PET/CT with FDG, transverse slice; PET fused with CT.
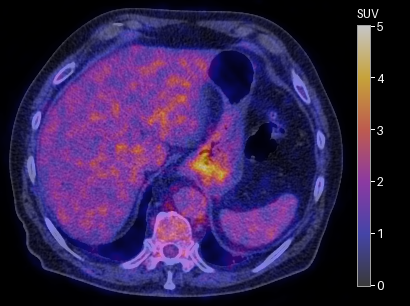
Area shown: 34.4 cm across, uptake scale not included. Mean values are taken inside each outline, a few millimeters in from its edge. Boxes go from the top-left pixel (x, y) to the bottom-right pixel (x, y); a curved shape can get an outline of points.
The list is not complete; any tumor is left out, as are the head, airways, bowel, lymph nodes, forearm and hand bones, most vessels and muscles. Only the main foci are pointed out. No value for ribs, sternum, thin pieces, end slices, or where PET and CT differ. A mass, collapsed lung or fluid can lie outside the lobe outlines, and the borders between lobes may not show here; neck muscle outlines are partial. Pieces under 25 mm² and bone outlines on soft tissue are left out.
Level of the lung bases and upper abdomen.
The liver is at (38, 45) to (218, 244), mean SUV 1.9. Lower lobe of the left lung: (202, 231) to (240, 264). Lower lobe of the right lung at outline (141, 214) (144, 219) (143, 238) (134, 255) (123, 259) (107, 258) (82, 245) (98, 249) (124, 239) and (142, 192) to (149, 210). Spleen, (219, 194) to (297, 245), mean SUV 1.8. The stomach with its contents is at (182, 48) to (257, 196), mean SUV 1.6; in or next to it: SUV up to 4.6 here. The aorta is at (173, 186) to (206, 218), mean SUV 1.9. IVC, (138, 154) to (158, 170), mean SUV 2.0. Left paraspinal muscles, (175, 269) to (226, 287), mean SUV 0.9. Right paraspinal muscles (115, 268) to (164, 284): mean SUV 0.9. Vertebrae (parts of two levels), (144, 212) to (194, 272) and (165, 273) to (174, 288), mean SUV 2.3. Right ribs: (55, 63) to (74, 82) and (33, 111) to (40, 128) and (27, 156) to (34, 181) and (44, 217) to (80, 258) and (119, 240) to (151, 267). Left ribs: (293, 79) to (309, 102) and (318, 131) to (323, 147) and (315, 176) to (323, 199) and (253, 239) to (291, 272) and (189, 244) to (214, 272).